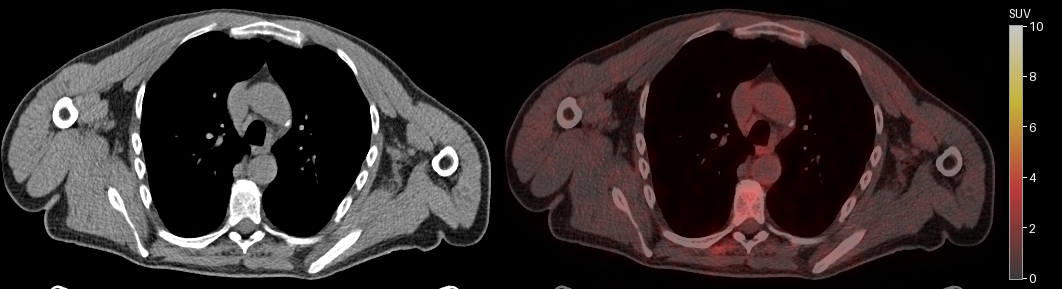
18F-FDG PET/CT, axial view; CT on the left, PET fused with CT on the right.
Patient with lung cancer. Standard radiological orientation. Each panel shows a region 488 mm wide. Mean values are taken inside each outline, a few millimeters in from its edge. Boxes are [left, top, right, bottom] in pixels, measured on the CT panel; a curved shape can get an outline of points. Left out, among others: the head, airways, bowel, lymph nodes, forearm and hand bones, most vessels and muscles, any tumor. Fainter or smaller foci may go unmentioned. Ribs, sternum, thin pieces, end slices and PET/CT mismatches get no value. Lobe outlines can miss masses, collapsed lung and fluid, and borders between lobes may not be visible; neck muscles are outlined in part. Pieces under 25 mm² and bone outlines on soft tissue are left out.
Chest.
| Structure | Location | Uptake |
|---|---|---|
| left lower lobe | [263, 185, 330, 235] | SUVmean about 0.5 |
| right lower lobe | [160, 168, 233, 237] | SUVmean about 0.5 |
| left upper lobe | [268, 42, 370, 215] | SUVmean about 0.3 |
| right upper lobe | [141, 33, 265, 211] | SUVmean about 0.3 |
| aorta | [251, 82, 291, 123] and [248, 155, 277, 184] | SUVmean about 1.4 |
| left deep back muscles | [251, 239, 285, 260] | SUVmean about 1.0 |
| right deep back muscles | [209, 241, 239, 258] | SUVmean about 1.7 |
| left humerus | [432, 146, 457, 175] | SUVmean about 0.5 |
| right humerus | [53, 97, 77, 128] | SUVmean about 0.8 |
| left scapula | outline 355,229 360,230 359,234 347,248 318,270 309,270 312,263 | SUVmean about 1.1 |
| right scapula | outline 110,187 118,192 138,239 147,252 146,255 141,254 132,228 124,215 112,205 108,195 | - |
| sternum | [233, 22, 300, 42] | - |
| vertebrae (parts of three levels) | [238, 181, 256, 187] and [229, 184, 259, 224] and [231, 232, 239, 237] and [251, 232, 260, 237] and [229, 233, 263, 251] | SUVmean about 2.4 |
| right ribs | [180, 27, 210, 43] and [137, 85, 143, 117] and [132, 135, 140, 154] and [135, 159, 143, 178] and [140, 185, 151, 207] and outline 228,223 229,228 226,231 199,248 175,243 160,234 165,232 178,238 200,238 219,231 | - |
| left ribs | [338, 50, 356, 74] and [371, 105, 377, 132] and [366, 147, 376, 166] and [357, 172, 367, 189] and [335, 198, 350, 221] and [264, 226, 313, 243] | - |